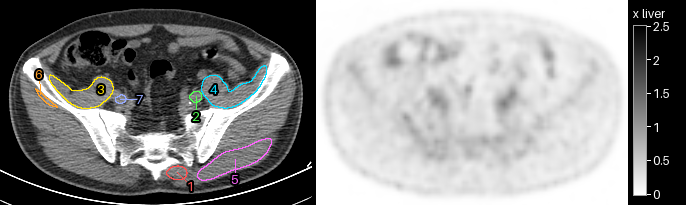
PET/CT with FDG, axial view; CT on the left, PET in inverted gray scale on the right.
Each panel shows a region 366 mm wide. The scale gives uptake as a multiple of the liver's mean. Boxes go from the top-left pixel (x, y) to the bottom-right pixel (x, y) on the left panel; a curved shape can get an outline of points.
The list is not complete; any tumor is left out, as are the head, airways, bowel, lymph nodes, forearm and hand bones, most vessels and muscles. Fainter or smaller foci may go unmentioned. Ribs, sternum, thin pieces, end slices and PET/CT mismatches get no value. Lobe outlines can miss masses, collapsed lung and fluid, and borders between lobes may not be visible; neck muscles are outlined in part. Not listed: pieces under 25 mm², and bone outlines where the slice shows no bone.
Pelvic level.
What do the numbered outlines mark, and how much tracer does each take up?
1: left deep back muscles, mean uptake 0.3 times the liver's
2: left iliac vein
3: right iliopsoas, mean uptake 0.4 times the liver's
4: left iliopsoas, mean uptake 0.3 times the liver's
5: left gluteus maximus, mean uptake 0.2 times the liver's
6: right gluteus minimus
7: right iliac vein
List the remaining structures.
Left iliac artery: (197, 70) to (205, 79)
Right iliac artery: (113, 90) to (119, 96)
Right deep back muscles: (123, 164) to (149, 179); mean uptake 0.4 times the liver's
Right gluteus maximus: (39, 134) to (118, 181); mean uptake 0.3 times the liver's
Left gluteus medius: outline (285, 82) (291, 84) (292, 96) (280, 124) (268, 131) (223, 145) (222, 140) (229, 129) (243, 116) (271, 100); mean uptake 0.2 times the liver's
Right gluteus medius: outline (24, 83) (46, 104) (80, 126) (88, 134) (90, 143) (79, 146) (34, 124) (22, 96); mean uptake 0.3 times the liver's
Left ilium: outline (272, 54) (286, 61) (286, 70) (261, 101) (231, 120) (212, 153) (206, 160) (199, 161) (198, 148) (213, 111) (233, 109) (247, 101) (267, 75); mean uptake 0.5 times the liver's
Right ilium: outline (33, 58) (38, 60) (47, 80) (64, 100) (80, 109) (99, 111) (98, 116) (114, 148) (113, 161) (108, 161) (100, 153) (81, 120) (46, 96) (27, 75) (23, 67); mean uptake 0.7 times the liver's
Sacrum: (100, 111) to (210, 178); mean uptake 0.6 times the liver's